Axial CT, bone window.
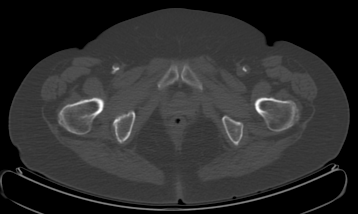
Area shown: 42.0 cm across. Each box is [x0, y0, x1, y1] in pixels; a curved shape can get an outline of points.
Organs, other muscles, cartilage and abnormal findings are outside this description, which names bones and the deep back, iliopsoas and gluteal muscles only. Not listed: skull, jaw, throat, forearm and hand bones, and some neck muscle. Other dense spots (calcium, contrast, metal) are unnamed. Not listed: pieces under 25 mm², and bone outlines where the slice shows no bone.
Pelvis.
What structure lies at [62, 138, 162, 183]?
Right gluteus maximus.
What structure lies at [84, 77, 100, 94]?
Right iliopsoas.
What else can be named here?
Left ischium: [222, 115, 242, 145]
Right pubic bone: [157, 65, 178, 89]
Left pubic bone: [181, 63, 202, 90]
Right ischium: [113, 111, 134, 143]
Right femur: [59, 97, 104, 134]
Left iliopsoas: [256, 81, 270, 94]
Left femur: [254, 97, 297, 131]
Left gluteus maximus: [200, 137, 294, 180]